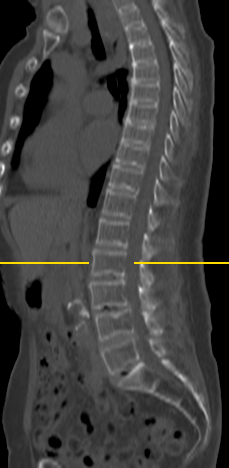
Sagittal CT along the spine; the yellow line, broken over the vertebra, marks the level of the next picture.
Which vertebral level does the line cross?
The slice is at L2.
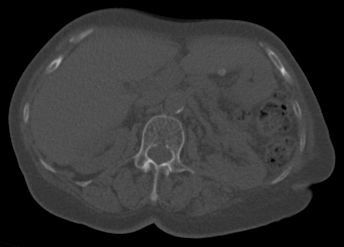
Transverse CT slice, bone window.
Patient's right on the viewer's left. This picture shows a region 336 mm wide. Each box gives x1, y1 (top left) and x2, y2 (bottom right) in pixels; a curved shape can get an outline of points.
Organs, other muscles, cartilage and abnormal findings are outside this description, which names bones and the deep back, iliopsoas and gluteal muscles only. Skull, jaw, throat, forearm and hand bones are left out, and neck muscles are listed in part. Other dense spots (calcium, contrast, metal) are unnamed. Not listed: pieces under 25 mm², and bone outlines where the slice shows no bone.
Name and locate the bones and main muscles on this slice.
Anatomy:
- L2 vertebra: outline 162,114 181,123 184,142 178,154 179,162 193,173 188,170 169,171 165,165 160,167 156,175 156,199 153,200 154,164 149,162 144,168 139,168 131,157 139,153 145,124
- Left 8th rib: x1=280 y1=66 x2=290 y2=80
- Left 9th rib: x1=293 y1=101 x2=299 y2=116
- Left 10th rib: x1=300 y1=132 x2=304 y2=150
- Left 11th rib: x1=273 y1=166 x2=290 y2=182
- Right 9th rib: x1=46 y1=55 x2=62 y2=71
- Right 10th rib: x1=23 y1=103 x2=28 y2=120
- Right 11th rib: x1=40 y1=158 x2=55 y2=171
- Right 12th rib: x1=76 y1=180 x2=90 y2=185
- Left deep back muscles: x1=160 y1=174 x2=219 y2=213
- Right deep back muscles: x1=85 y1=169 x2=150 y2=210
- Left psoas: x1=188 y1=134 x2=196 y2=157
- Right psoas: x1=126 y1=128 x2=135 y2=151